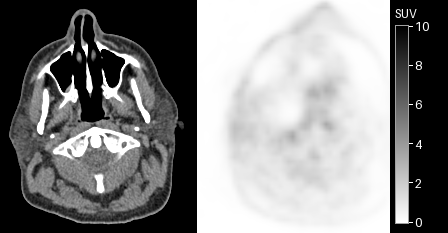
[18F]FDG PET/CT, transverse slice; CT on the left, PET in inverted gray scale on the right.
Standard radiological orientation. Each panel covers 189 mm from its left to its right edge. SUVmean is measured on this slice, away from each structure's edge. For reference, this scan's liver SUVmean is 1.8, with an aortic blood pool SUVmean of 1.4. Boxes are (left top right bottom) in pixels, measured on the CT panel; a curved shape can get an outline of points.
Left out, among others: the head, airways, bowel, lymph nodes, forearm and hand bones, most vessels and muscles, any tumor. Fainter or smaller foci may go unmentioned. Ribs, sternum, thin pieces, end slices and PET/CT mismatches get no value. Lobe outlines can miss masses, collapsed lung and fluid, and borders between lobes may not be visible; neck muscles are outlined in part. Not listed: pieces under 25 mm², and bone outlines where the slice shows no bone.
Level of the upper cervical spine.
Cervical vertebrae (parts of two levels), (53 128 139 156) and (90 136 100 147) and (95 176 103 192), SUVmean 1.5.
There is a focus of increased uptake at the level of the upper neck, left of the midline, in front of the spine (peak SUV 3.0 in this picture), at (125 85 136 94). There is a focus of increased uptake at the level of the upper neck, left of the midline, in front of the spine (peak SUV 3.0 in this picture), at (111 88 123 97).